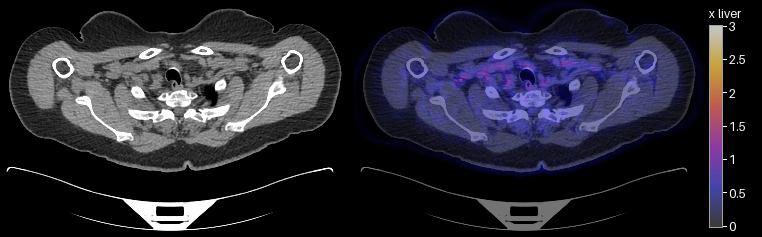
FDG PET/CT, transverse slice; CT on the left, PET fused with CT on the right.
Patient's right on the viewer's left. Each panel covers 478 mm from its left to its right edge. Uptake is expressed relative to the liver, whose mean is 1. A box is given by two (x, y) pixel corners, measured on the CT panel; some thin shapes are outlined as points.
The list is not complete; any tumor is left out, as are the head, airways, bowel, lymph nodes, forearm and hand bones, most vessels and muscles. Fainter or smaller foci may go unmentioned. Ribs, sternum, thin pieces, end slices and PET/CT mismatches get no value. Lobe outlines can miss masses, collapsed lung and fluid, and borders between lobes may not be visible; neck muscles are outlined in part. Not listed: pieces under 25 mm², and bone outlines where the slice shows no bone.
The slice passes through the thoracic inlet.
Anatomy and uptake:
- Left deep back muscles: (184, 119)-(202, 137); mean uptake 0.4 times the liver's
- Right deep back muscles: (154, 119)-(175, 137); mean uptake 0.5 times the liver's
- Left clavicle: (192, 47)-(212, 54)
- Right clavicle: (139, 48)-(160, 58)
- Left humerus: (281, 50)-(302, 73); mean uptake 0.4 times the liver's
- Right humerus: (52, 57)-(73, 77); mean uptake 0.4 times the liver's
- Left scapula: outline (280, 79) (284, 91) (274, 95) (242, 130) (226, 127) (228, 122) (244, 120) (259, 110) (265, 103) (270, 86); mean uptake 0.3 times the liver's
- Right scapula: outline (83, 95) (90, 99) (92, 110) (97, 117) (116, 130) (129, 132) (131, 138) (118, 140) (111, 130) (93, 116) (86, 105) (76, 101) (77, 97); mean uptake 0.3 times the liver's
- Vertebrae (parts of two levels): (166, 91)-(190, 106) and (153, 109)-(173, 121) and (185, 109)-(205, 121) and (168, 116)-(174, 119); mean uptake 0.6 times the liver's
- Right ribs: (132, 87)-(144, 97) and (159, 95)-(165, 99) and (129, 110)-(158, 118)
- Left ribs: (214, 81)-(224, 90) and (199, 106)-(228, 118)